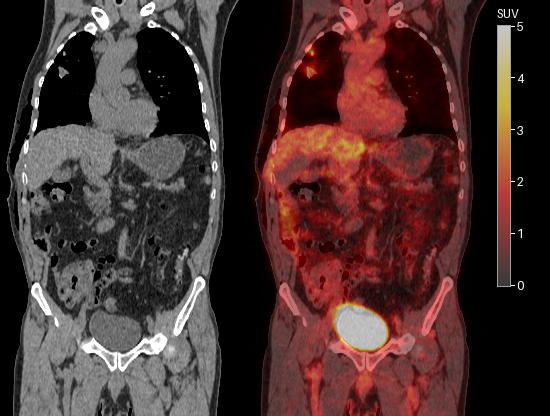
[18F]FDG PET/CT, coronal view; CT on the left, PET fused with CT on the right.
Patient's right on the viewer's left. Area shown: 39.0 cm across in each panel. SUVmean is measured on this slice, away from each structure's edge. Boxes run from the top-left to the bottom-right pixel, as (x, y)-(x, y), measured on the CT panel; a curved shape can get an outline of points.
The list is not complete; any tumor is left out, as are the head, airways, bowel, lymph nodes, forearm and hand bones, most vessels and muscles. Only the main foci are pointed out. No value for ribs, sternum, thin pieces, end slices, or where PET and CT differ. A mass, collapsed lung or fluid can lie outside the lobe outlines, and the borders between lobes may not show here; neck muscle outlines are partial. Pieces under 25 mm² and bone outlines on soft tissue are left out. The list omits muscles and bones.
The plane lies in the middle of the trunk.
The bladder is at (90, 313)-(140, 349), peak above the display maximum of SUV 5. Gallbladder, (51, 169)-(67, 181), mean SUV 1.4. Liver (26, 124)-(117, 190): mean SUV 2.0. Lower lobe of the left lung (153, 103)-(208, 141): mean SUV 0.3. The lower lobe of the right lung is at (59, 120)-(83, 125). The middle lobe of the right lung is at (36, 81)-(92, 130), mean SUV 0.4. The upper lobe of the left lung is at (137, 28)-(199, 125), mean SUV 0.5. The upper lobe of the right lung is at (43, 32)-(94, 83), mean SUV 0.5. Pancreas, (90, 187)-(110, 214) and (153, 178)-(183, 192), mean SUV 1.3. Spleen: (205, 176)-(209, 183). Stomach with its contents, (127, 137)-(184, 179), mean SUV 0.9. The left lobe of the thyroid is at (120, 6)-(130, 18). The right lobe of the thyroid is at (111, 9)-(117, 21). Heart muscle outline (139, 97) (150, 99) (157, 107) (157, 126) (153, 132) (145, 136) (127, 134) (123, 128) (123, 120) (130, 129) (145, 129) (149, 125) (151, 119) (150, 109) (138, 100): mean SUV 1.1. Right atrium (86, 86)-(121, 132): mean SUV 1.6. Left ventricle, (120, 99)-(150, 128), mean SUV 1.7. Aorta, (97, 39)-(137, 106) and (117, 229)-(126, 258), mean SUV 1.8. The left iliac artery is at (146, 315)-(152, 321). Right iliac artery: (78, 305)-(84, 319). Left external iliac or femoral vein at (147, 322)-(153, 333). Right iliac or femoral vein: (78, 317)-(85, 333). The IVC is at (98, 127)-(113, 140). The portal or splenic vein is at outline (81, 156) (88, 157) (88, 164) (91, 170) (105, 180) (108, 186) (95, 185) (85, 175) (79, 162) (79, 157) and (142, 182)-(150, 186), mean SUV 1.8. The pulmonary artery is at (120, 69)-(134, 83), mean SUV 1.9.
Increased uptake in or close to the bladder lies at (86, 304)-(138, 348); peak above the display maximum of SUV 5.
There is a focus of increased uptake in the right lung field, in or next to the upper lobe of the right lung (SUV up to 3.3 here), at (61, 49)-(64, 53).